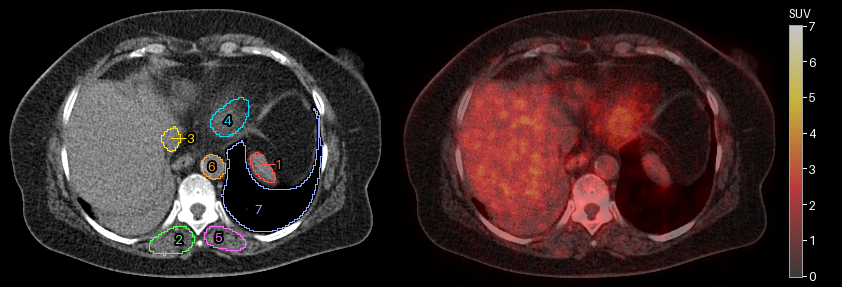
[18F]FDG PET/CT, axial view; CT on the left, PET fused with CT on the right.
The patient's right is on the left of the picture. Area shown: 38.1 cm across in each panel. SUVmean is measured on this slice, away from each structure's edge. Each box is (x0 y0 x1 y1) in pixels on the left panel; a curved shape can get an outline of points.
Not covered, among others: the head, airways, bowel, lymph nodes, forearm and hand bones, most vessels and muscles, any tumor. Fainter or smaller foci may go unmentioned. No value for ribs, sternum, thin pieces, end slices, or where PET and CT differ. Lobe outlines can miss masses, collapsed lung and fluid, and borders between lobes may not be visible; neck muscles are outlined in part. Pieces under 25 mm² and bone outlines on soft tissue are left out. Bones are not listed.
Level of the lung bases and upper abdomen.
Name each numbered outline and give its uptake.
1: spleen
2: right deep back muscles, SUVmean about 0.7
3: inferior vena cava, SUVmean about 1.3
4: myocardium
5: left deep back muscles, SUVmean about 0.8
6: aorta, SUVmean about 1.6
7: left lower lobe, SUVmean about 0.6
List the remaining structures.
Liver: (67 82 174 228); SUVmean about 2.3
Right lower lobe: (81 200 89 211)